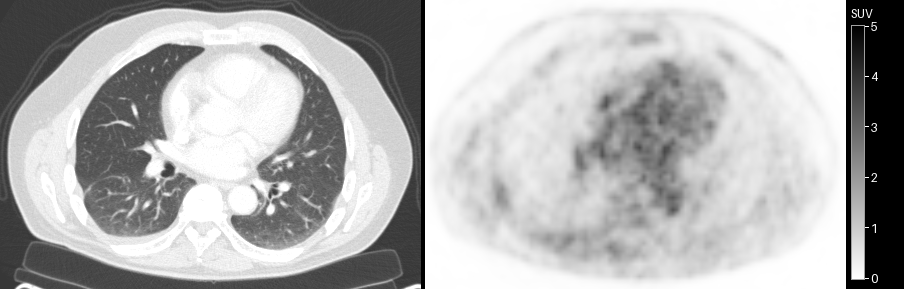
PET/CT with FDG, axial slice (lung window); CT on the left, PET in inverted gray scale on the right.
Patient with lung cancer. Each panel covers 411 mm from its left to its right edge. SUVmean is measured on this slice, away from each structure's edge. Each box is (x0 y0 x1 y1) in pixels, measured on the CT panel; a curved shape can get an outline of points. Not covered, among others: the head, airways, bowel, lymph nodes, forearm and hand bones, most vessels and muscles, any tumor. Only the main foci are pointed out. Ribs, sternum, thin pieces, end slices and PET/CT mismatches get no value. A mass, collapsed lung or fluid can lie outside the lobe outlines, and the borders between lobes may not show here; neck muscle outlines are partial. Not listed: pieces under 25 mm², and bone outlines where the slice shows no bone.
The slice passes through the chest.
Left lower lobe (231 174 340 249): SUVmean about 0.9. The right lower lobe is at (84 170 195 240), SUVmean about 0.9. The right middle lobe is at (78 44 203 178), SUVmean about 0.6. Left upper lobe (258 44 346 190): SUVmean about 0.7. Right upper lobe: outline 164,44 172,44 152,59 135,95 124,100 101,92 99,88 108,77 131,60 and outline 82,117 84,123 77,152 84,169 98,177 83,190 74,170 76,134. The myocardium is at outline 276,68 294,73 300,82 300,112 280,143 270,149 258,150 255,144 272,133 287,113 290,101 287,85 283,81 273,81 246,118 231,112 230,105 258,77, SUVmean about 2.1. Left atrium, (185 133 252 176), SUVmean about 2.6. Right atrium, (165 81 195 132), SUVmean about 2.1. Left ventricle (228 81 289 144): SUVmean about 2.2. Right ventricle, (193 53 269 104), SUVmean about 1.9. The aorta is at (196 105 229 133) and (228 185 257 213), SUVmean about 2.8. Left deep back muscles, (205 242 246 267), SUVmean about 1.1. Right deep back muscles, (162 241 195 261), SUVmean about 1.7. Left scapula: outline 368,183 371,185 370,194 359,206 350,226 345,230 345,225 354,211 358,192 361,187. Right scapula: outline 43,174 53,184 56,203 63,220 57,216 51,198 43,189 41,180. The sternum is at (203 30 237 43). Vertebrae (parts of two levels): (184 185 221 220) and (185 227 197 233) and (208 228 220 235) and (187 233 217 255). The right ribs are at (111 45 144 72) and (67 110 80 146) and (65 165 75 192) and (71 194 86 223) and outline 180,216 184,219 184,227 163,249 121,253 111,247 149,244 173,229. Left ribs at (293 48 317 70) and (344 117 354 156) and (342 171 355 200) and (327 208 344 233) and outline 223,216 242,239 262,250 303,249 284,261 251,257 235,248 221,230 219,222.